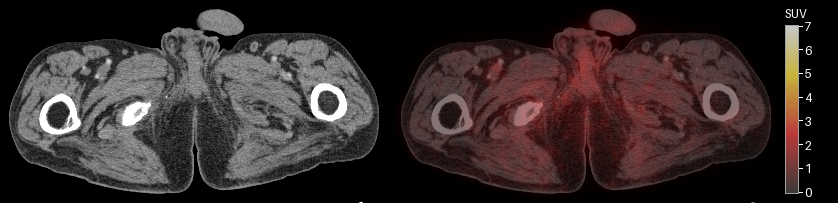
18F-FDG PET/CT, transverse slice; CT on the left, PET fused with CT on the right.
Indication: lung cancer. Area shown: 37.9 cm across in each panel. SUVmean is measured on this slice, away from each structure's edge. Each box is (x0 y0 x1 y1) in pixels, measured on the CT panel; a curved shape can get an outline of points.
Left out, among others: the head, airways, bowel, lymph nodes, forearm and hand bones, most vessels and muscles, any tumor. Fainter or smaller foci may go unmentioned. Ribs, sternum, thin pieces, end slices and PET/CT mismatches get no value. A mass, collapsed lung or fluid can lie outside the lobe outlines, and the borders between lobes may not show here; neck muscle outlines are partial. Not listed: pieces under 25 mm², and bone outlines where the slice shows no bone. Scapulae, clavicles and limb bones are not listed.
Pelvis.
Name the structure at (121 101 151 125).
Right hip bone.
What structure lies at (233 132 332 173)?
Left gluteus maximus, SUVmean 0.6.
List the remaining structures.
Right gluteus maximus: (70 138 161 180); SUVmean 0.7